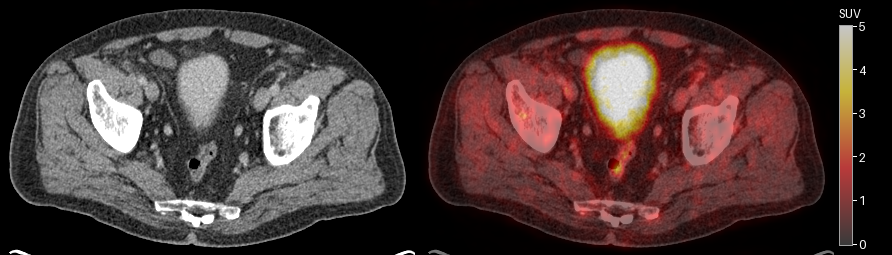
PET/CT with FDG, transverse slice; CT on the left, PET fused with CT on the right.
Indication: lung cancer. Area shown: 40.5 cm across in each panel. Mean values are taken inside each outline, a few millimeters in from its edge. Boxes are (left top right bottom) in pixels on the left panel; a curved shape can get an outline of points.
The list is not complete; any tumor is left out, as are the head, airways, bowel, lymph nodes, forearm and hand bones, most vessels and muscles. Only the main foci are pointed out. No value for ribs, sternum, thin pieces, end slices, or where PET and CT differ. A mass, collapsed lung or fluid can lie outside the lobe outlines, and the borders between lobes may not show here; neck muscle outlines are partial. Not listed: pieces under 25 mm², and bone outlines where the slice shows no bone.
Pelvic level.
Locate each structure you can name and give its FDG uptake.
Urinary bladder, (190 60 224 101), peak above SUV 5, the top of the scale. The left external iliac or femoral artery is at (270 82 280 94). Right external iliac artery: (138 75 146 84). Left external iliac vein (253 87 271 109): SUVmean 1.5. Right external iliac vein at (144 81 158 100). Left gluteus maximus, outline 370,168 377,173 380,188 368,197 309,204 255,226 241,223 241,216 270,193 296,185 348,178 368,172, SUVmean 0.6. Right gluteus maximus outline 42,152 67,167 129,185 148,199 154,217 142,221 112,204 49,188 39,166: SUVmean 0.6. The left gluteus medius is at (295 102 374 180), SUVmean 0.8. The right gluteus medius is at (41 82 109 167), SUVmean 1.0. The left gluteus minimus is at outline 336,96 346,99 342,126 314,157 299,163 326,121 330,101, SUVmean 1.0. Right gluteus minimus, outline 67,79 77,82 80,87 84,115 108,145 106,149 87,143 70,124 64,103, SUVmean 1.1. Left iliopsoas, (276 70 338 101), SUVmean 1.2. Right iliopsoas, (81 61 140 104), SUVmean 1.1. Left ilium and acetabulum (264 96 318 164): SUVmean 1.0. The right ilium is at (87 81 141 152), SUVmean 1.4. Sacrum (155 199 238 226): SUVmean 0.8.
Increased uptake in or close to the urinary bladder lies at (171 48 233 123); peak above SUV 5, the top of the scale.